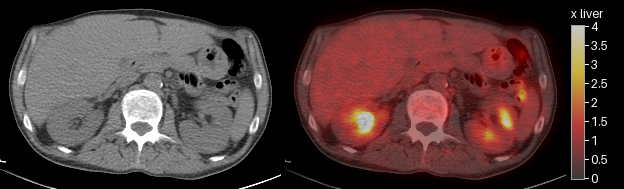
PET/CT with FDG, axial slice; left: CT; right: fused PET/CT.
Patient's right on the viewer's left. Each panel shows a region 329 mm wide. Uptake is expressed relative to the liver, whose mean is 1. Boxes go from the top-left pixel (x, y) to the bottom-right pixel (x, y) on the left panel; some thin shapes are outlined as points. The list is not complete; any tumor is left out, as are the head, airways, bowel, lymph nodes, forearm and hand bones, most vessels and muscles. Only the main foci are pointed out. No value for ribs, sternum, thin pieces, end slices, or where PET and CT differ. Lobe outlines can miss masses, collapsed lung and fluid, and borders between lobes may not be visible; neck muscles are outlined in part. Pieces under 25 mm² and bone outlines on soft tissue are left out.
Abdominal level.
Left kidney, (179, 101) to (231, 151), mean uptake 1.7 times the liver's. Right kidney, (47, 98) to (103, 144), mean uptake 1.7 times the liver's. Liver, (25, 19) to (212, 125), here 1.0 times the whole liver's mean. Pancreas, (138, 57) to (170, 70), mean uptake 1.0 times the liver's. The spleen is at (230, 89) to (253, 140), mean uptake 0.9 times the liver's. Stomach (197, 45) to (226, 78): mean uptake 1.2 times the liver's. The aorta is at (144, 72) to (161, 89), mean uptake 0.8 times the liver's. Inferior vena cava, (117, 70) to (138, 85), mean uptake 0.9 times the liver's. Left deep back muscles (143, 143) to (198, 172): mean uptake 0.6 times the liver's. Right deep back muscles, (82, 140) to (135, 169), mean uptake 0.5 times the liver's. Left psoas: (162, 107) to (174, 133). The right psoas is at (107, 104) to (120, 129), mean uptake 0.5 times the liver's. Vertebra, (120, 90) to (169, 152), mean uptake 1.1 times the liver's. The right ribs are at (24, 116) to (31, 130) and (59, 148) to (70, 152). The left ribs are at (250, 118) to (258, 132) and (210, 157) to (223, 160).
On PET there is increased uptake at (200, 130) to (208, 139) and (214, 108) to (227, 129), in or next to the left kidney (brightest of these: peak above 4 times the liver's mean, the top of the scale). Increased uptake in or close to the right kidney lies at (64, 109) to (89, 135); peak above 4 times the liver's mean, the top of the scale.
There is increased uptake at (234, 88) to (240, 99) (peak uptake 2.9 times the liver's mean).